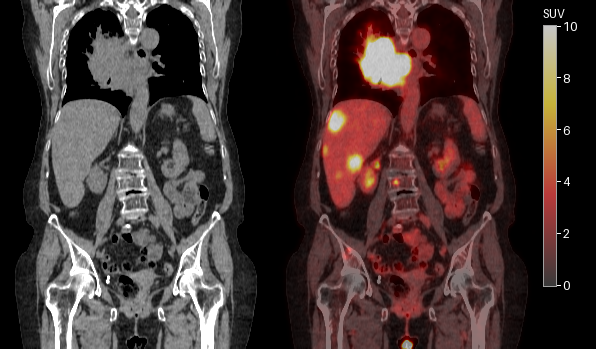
18F-FDG PET/CT, coronal view; CT on the left, PET fused with CT on the right.
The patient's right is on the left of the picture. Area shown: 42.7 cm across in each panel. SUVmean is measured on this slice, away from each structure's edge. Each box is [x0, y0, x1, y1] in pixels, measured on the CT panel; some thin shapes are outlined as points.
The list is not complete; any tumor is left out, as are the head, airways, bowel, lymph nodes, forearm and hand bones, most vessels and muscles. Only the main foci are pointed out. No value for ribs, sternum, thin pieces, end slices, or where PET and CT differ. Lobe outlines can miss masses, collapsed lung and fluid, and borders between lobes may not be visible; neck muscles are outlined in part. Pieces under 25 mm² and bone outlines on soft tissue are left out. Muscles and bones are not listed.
The plane lies in the middle of the trunk.
The right adrenal gland is at [113, 128, 116, 136]. Left kidney: [161, 139, 189, 176]. Right kidney, [85, 163, 106, 192], SUVmean 4.8. The liver is at [51, 100, 119, 206], SUVmean 3.2. Left lower lobe, [149, 51, 205, 104], SUVmean 0.8. Right lower lobe outline 85,65 93,81 93,83 89,84 91,88 95,86 99,89 120,91 122,98 125,96 128,98 123,115 114,104 97,97 75,97 63,102 67,87 67,72: SUVmean 0.7. Right middle lobe at [67, 68, 73, 71]. Left upper lobe [147, 5, 198, 57]: SUVmean 0.7. Right upper lobe [66, 9, 118, 67]: SUVmean 0.9. The spleen is at [185, 95, 215, 141], SUVmean 2.5. Stomach at [162, 105, 172, 115]. Aorta, [129, 84, 149, 131] and [140, 28, 158, 50], SUVmean 2.4. The left iliac artery is at [149, 214, 158, 225] and [171, 246, 174, 250]. The right iliac artery is at [121, 224, 129, 232] and [96, 251, 100, 257] and [101, 239, 105, 243]. Left common iliac vein at [135, 216, 145, 220]. The left external iliac vein is at [168, 249, 173, 255]. Right common iliac vein: [116, 216, 123, 223].
On PET there is increased uptake at [168, 160, 176, 169], in or next to the left kidney (peak SUV 5.4 in this picture). Increased uptake in or close to the right kidney lies at [93, 168, 103, 187]; peak SUV 8.0 in this picture.
A focus of increased uptake lies in the region below the hip bones, near the midline, at [130, 340, 140, 348]; peak above SUV 10, the top of the scale. Increased uptake in the chest, right of the midline, next to the right lower lobe and the right upper lobe covers [85, 33, 140, 87] (peak above SUV 10, the top of the scale). Focal uptake in the spine, at [123, 181, 126, 183]: peak SUV 7.0 in this picture.
There is increased uptake at [56, 109, 75, 132], [75, 153, 91, 173], [52, 146, 56, 155], [103, 161, 108, 167] and [65, 174, 68, 178] (brightest of these: peak above SUV 10, the top of the scale).